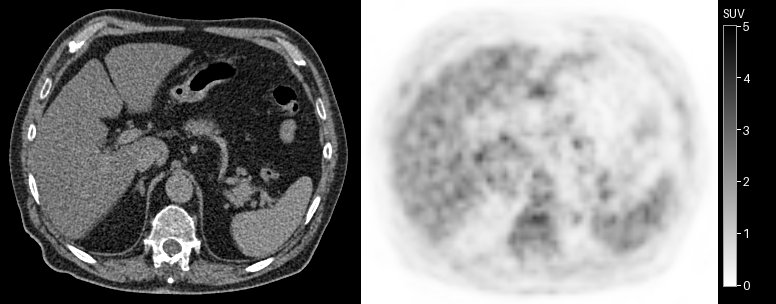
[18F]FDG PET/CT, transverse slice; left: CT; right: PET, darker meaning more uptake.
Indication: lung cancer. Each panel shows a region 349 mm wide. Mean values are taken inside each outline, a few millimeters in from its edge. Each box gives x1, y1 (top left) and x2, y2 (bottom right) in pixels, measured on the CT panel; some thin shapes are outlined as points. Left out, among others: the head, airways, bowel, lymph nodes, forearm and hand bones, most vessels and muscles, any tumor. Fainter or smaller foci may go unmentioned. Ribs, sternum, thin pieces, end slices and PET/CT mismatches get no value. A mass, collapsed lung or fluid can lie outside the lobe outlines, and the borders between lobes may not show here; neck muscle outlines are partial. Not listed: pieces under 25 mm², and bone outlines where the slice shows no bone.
The slice passes through the abdomen.
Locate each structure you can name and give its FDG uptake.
[{"structure": "right adrenal gland", "location": "x1=134 y1=176 x2=145 y2=195"}, {"structure": "liver", "location": "x1=32 y1=43 x2=189 y2=238", "uptake": "SUVmean 1.8"}, {"structure": "pancreas", "location": "x1=183 y1=117 x2=226 y2=156 and x1=235 y1=169 x2=257 y2=199"}, {"structure": "spleen", "location": "x1=232 y1=176 x2=311 y2=256", "uptake": "SUVmean 1.9, similar to the liver"}, {"structure": "stomach", "location": "x1=169 y1=57 x2=236 y2=102", "uptake": "SUVmean 1.2, below the liver"}, {"structure": "aorta", "location": "x1=166 y1=174 x2=193 y2=202", "uptake": "SUVmean 1.8, similar to the liver"}, {"structure": "inferior vena cava", "location": "x1=137 y1=152 x2=154 y2=171"}, {"structure": "portal and splenic vein", "location": "x1=117 y1=128 x2=143 y2=144 and x1=260 y1=191 x2=273 y2=205 and x1=224 y1=177 x2=236 y2=184"}, {"structure": "left deep back muscles", "location": "x1=177 y1=263 x2=234 y2=282", "uptake": "SUVmean 0.9"}, {"structure": "right deep back muscles", "location": "x1=104 y1=260 x2=165 y2=279", "uptake": "SUVmean 0.7"}, {"structure": "vertebra", "location": "x1=149 y1=205 x2=196 y2=270", "uptake": "SUVmean 2.5"}, {"structure": "right ribs", "location": "x1=41 y1=79 x2=51 y2=96 and x1=29 y1=123 x2=34 y2=139 and x1=29 y1=174 x2=37 y2=202 and x1=67 y1=245 x2=94 y2=262"}, {"structure": "left ribs", "location": "x1=317 y1=99 x2=325 y2=118 and x1=324 y1=142 x2=331 y2=158 and x1=306 y1=196 x2=319 y2=222 and x1=247 y1=257 x2=273 y2=270"}]